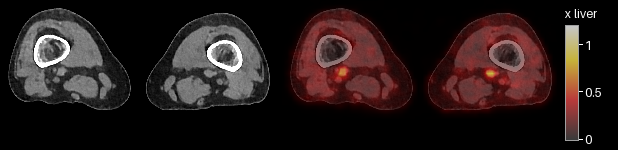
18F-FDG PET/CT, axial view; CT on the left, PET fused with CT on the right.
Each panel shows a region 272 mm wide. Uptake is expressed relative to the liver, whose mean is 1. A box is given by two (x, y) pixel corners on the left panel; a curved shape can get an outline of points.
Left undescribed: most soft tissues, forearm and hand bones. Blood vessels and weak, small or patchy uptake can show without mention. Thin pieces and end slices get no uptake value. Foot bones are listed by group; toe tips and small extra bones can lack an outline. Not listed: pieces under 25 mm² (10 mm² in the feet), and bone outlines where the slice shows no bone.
The slice passes through the thighs.
[{"structure": "left femur", "location": "(208, 40)-(242, 71)", "uptake": "mean uptake 0.1 times the liver's"}, {"structure": "right femur", "location": "(34, 33)-(69, 66)", "uptake": "mean uptake 0.1 times the liver's"}]